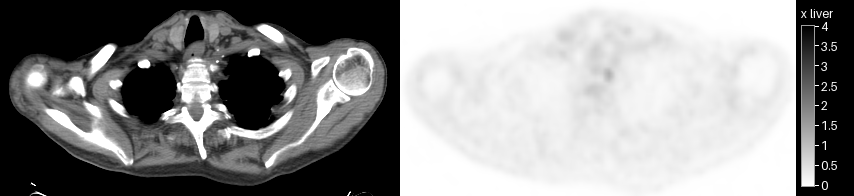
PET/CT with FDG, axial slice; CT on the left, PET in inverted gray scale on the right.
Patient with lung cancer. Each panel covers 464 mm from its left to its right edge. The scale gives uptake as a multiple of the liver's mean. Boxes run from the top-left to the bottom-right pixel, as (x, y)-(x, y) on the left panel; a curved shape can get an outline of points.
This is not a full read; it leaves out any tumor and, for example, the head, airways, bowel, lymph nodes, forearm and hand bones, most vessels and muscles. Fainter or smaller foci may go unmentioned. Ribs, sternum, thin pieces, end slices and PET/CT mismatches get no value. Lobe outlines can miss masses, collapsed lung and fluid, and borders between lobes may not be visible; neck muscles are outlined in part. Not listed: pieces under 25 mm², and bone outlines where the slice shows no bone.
Level of the thoracic inlet.
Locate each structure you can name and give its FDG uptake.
On this slice:
- Left upper lobe: (219, 57)-(282, 128); mean uptake 0.2 times the liver's
- Right upper lobe: (123, 66)-(175, 121); mean uptake 0.2 times the liver's
- Left thyroid lobe: (206, 24)-(218, 41)
- Right thyroid lobe: (170, 26)-(184, 48); mean uptake 0.5 times the liver's
- Left deep back muscles: (204, 125)-(227, 153); mean uptake 0.3 times the liver's
- Right deep back muscles: (162, 124)-(194, 153); mean uptake 0.3 times the liver's
- Left clavicle: (260, 26)-(283, 42)
- Right clavicle: (91, 47)-(112, 73)
- Left humerus: (333, 48)-(372, 94); mean uptake 0.1 times the liver's
- Right humerus: (30, 74)-(45, 90)
- Left scapula: outline (331, 78) (348, 99) (336, 101) (307, 138) (295, 145) (293, 150) (285, 150) (283, 154) (276, 156) (267, 166) (266, 162) (274, 151) (301, 137) (311, 126) (316, 115) (317, 90) and (312, 57)-(328, 77); mean uptake 0.4 times the liver's
- Right scapula: outline (89, 106) (105, 117) (105, 135) (118, 145) (129, 162) (124, 162) (109, 150) (82, 140) (45, 110) (50, 108) (60, 111) (78, 128) (89, 132) (94, 122) and (24, 64)-(44, 97) and (67, 75)-(83, 93) and (54, 87)-(61, 93); mean uptake 0.2 times the liver's
- Vertebrae (parts of five levels): (192, 59)-(199, 61) and (183, 64)-(213, 82) and (181, 84)-(210, 102) and outline (207, 105) (212, 111) (225, 117) (213, 120) (202, 131) (203, 158) (190, 129) (181, 121) (167, 123) (166, 120) (178, 115) (185, 107) (189, 117) (198, 122) and (220, 130)-(229, 137); mean uptake 0.6 times the liver's
- Right ribs: (138, 60)-(149, 68) and (110, 80)-(121, 89) and (177, 83)-(180, 90) and (110, 100)-(127, 116) and (161, 110)-(175, 118)
- Left ribs: (248, 49)-(258, 57) and (279, 70)-(290, 80) and (211, 85)-(217, 91) and (285, 86)-(294, 102) and (216, 105)-(228, 114) and outline (288, 113) (290, 115) (277, 130) (263, 137) (249, 137) (228, 130) (265, 129)